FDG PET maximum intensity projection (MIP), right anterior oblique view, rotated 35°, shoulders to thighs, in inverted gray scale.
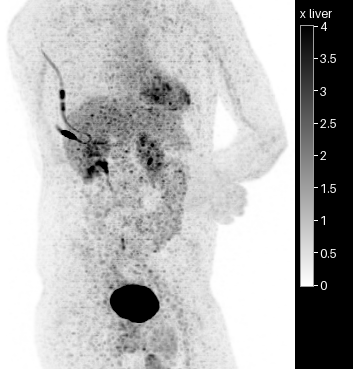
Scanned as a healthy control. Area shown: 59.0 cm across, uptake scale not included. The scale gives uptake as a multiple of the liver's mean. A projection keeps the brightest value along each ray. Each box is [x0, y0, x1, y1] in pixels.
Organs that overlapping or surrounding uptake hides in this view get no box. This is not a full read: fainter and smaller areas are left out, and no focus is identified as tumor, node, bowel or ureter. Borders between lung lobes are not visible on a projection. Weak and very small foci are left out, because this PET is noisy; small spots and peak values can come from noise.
Heart [114, 60, 195, 124]: peak above the display maximum of 4 x liver. The left kidney is at [133, 126, 169, 187], peak above the display maximum of 4 x liver. Right kidney, [73, 131, 118, 191], peak above the display maximum of 4 x liver. The bladder is at [108, 285, 161, 328], peak above the display maximum of 4 x liver.
Increased uptake in or beside the right arm covers [56, 101, 91, 143] (peak above the display maximum of 4 x liver). A focus of increased uptake lies in or beside the right arm, at [58, 87, 66, 101]; peak above the display maximum of 4 x liver. Uptake in or beside an arm can be tracer in a vein, in tubing or on the skin.
There is also increased uptake at [110, 281, 148, 300] on this projection (peak above the display maximum of 4 x liver).